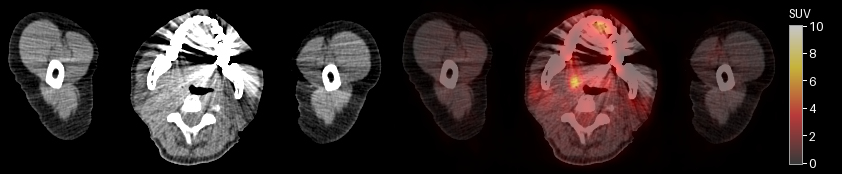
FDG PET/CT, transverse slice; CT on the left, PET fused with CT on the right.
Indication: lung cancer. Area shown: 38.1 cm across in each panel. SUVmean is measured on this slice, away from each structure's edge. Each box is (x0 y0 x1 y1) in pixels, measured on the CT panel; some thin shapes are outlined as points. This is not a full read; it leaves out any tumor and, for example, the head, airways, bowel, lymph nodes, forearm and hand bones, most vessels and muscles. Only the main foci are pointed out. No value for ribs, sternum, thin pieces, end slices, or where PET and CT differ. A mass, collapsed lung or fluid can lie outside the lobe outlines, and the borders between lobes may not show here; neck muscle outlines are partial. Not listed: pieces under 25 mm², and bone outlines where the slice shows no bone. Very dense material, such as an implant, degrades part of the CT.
Level of the upper cervical spine.
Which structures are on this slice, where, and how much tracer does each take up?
[{"structure": "left humerus", "location": "(323 64 339 91)", "uptake": "SUVmean 0.6"}, {"structure": "right humerus", "location": "(46 59 63 88)", "uptake": "SUVmean 0.6"}, {"structure": "cervical vertebrae (parts of two levels)", "location": "(183 95 200 111) and outline 206,113 213,116 214,122 207,123 198,129 196,134 190,132 189,142 187,142 183,130 172,120 174,116 179,115 180,120 191,129 201,122 and (167 113 179 120)"}]
A focus of increased uptake lies at the level of the upper neck, right of the midline, in front of the spine, at (172 55 191 90); peak SUV 6.7 in this picture. Focal uptake at the level of the upper neck, over 4 cm in front of the spine, at (191 18 225 71): peak SUV 5.5 in this picture. Focal uptake at the level of the upper neck, left of the midline, in front of the spine, at (196 78 216 87): peak SUV 3.5 in this picture.